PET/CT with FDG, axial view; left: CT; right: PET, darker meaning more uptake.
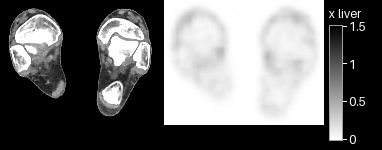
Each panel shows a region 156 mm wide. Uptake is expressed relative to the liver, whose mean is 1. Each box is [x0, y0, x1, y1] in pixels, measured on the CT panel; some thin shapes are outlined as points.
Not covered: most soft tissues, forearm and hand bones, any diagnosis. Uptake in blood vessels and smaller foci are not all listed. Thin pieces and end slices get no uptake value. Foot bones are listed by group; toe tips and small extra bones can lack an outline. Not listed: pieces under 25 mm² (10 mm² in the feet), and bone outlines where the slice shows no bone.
Ankle or foot level.
| Structure | Location | Uptake |
|---|---|---|
| left fibula | [132, 41, 149, 68] | mean uptake 0.1 times the liver's |
| right fibula | [11, 44, 31, 70] | mean uptake 0.1 times the liver's |
| left tibia | [100, 18, 143, 43] | mean uptake 0.1 times the liver's |
| right tibia | [15, 15, 60, 50] | mean uptake 0.1 times the liver's |
| left tarsal bones | [107, 34, 140, 63] and [101, 83, 120, 105] | mean uptake 0.1 times the liver's |
| right tarsal bones | [25, 43, 47, 56] | - |